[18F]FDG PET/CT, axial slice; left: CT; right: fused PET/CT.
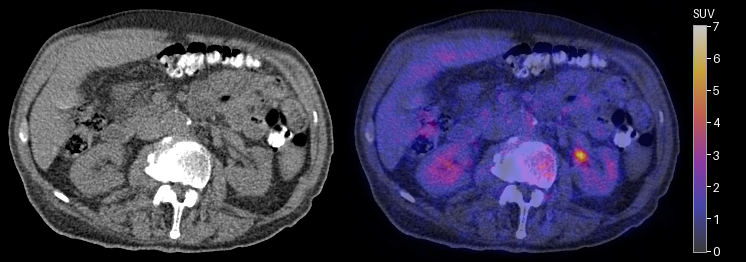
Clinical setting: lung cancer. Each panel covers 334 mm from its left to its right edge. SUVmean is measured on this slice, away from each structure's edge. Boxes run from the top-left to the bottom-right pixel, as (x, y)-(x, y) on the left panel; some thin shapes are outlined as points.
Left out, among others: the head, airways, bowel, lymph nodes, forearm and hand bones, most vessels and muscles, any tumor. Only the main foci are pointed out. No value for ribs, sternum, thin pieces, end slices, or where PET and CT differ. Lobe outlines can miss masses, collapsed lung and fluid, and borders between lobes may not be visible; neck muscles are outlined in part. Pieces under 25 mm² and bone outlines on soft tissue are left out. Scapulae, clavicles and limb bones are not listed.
The slice passes through the abdomen.
| Structure | Location | Uptake |
|---|---|---|
| left kidney | (226, 147)-(271, 194) | SUVmean about 1.9 |
| right kidney | (71, 144)-(122, 194) | SUVmean about 2.2 |
| liver | outline (143, 33) (168, 44) (148, 57) (89, 71) (76, 87) (77, 103) (65, 112) (71, 124) (67, 137) (47, 168) (40, 168) (32, 152) (29, 118) (35, 99) (48, 83) (64, 52) (83, 39) (122, 38) | SUVmean about 1.5 |
| pancreas | (135, 102)-(157, 117) | - |
| spleen | (282, 150)-(301, 178) | - |
| aorta | (161, 109)-(190, 134) | SUVmean about 1.6 |
| inferior vena cava | (137, 116)-(160, 138) | SUVmean about 1.1 |
| left deep back muscles | (183, 210)-(247, 241) | SUVmean about 0.9 |
| right deep back muscles | (101, 198)-(170, 238) | SUVmean about 0.8 |
| left psoas | (211, 162)-(224, 200) | SUVmean about 1.0 |
| right psoas | (129, 149)-(147, 185) | SUVmean about 1.4 |
| vertebrae (parts of two levels) | (160, 138)-(171, 144) and (146, 142)-(210, 188) and (146, 155)-(153, 171) and (154, 186)-(168, 203) and outline (168, 192) (173, 192) (178, 202) (185, 200) (186, 193) (194, 196) (193, 205) (185, 205) (180, 212) (177, 237) (171, 237) (174, 206) (170, 201) (163, 201) | SUVmean about 2.3 |
| right rib | (54, 190)-(67, 200) | - |
Increased uptake in or close to the left kidney lies at (229, 151)-(239, 161); peak SUV 6.3 in this picture.